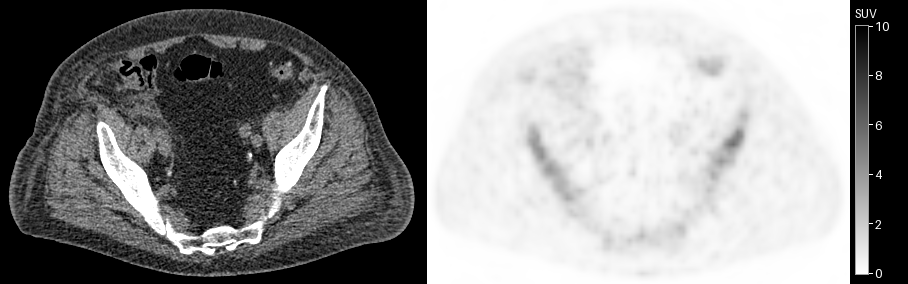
FDG PET/CT, axial slice; left: CT; right: PET, darker meaning more uptake.
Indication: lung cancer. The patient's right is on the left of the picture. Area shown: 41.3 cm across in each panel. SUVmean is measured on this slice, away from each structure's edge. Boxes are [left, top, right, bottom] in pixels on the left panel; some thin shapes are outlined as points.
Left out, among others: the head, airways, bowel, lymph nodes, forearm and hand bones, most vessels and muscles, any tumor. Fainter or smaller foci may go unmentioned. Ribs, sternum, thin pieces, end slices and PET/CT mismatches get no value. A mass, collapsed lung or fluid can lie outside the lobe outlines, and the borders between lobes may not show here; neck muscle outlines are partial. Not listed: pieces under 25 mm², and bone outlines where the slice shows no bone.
Pelvis.
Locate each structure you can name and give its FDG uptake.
Left iliac artery at [239, 124, 250, 136]. Right external iliac artery at [153, 129, 167, 140]. Left external iliac vein: [250, 134, 262, 147]. Right iliac vein at [159, 141, 170, 156]. Left gluteus maximus, outline 356,180 369,197 361,210 331,220 279,247 265,245 263,238 311,198, SUVmean 0.5. The right gluteus maximus is at outline 54,198 89,201 91,205 167,241 175,249 175,254 163,256 66,222 54,214 51,204, SUVmean 0.4. Left gluteus medius [302, 108, 366, 194]: SUVmean 0.6. The right gluteus medius is at [48, 131, 118, 205], SUVmean 0.5. The left gluteus minimus is at outline 330,97 343,101 346,108 332,150 312,170 308,170 308,163 324,137 325,103, SUVmean 0.6. The right gluteus minimus is at outline 82,120 92,126 96,156 119,194 100,184 86,167 77,130, SUVmean 0.6. The left iliopsoas is at [262, 84, 318, 147], SUVmean 0.7. Right iliopsoas [99, 108, 152, 162]: SUVmean 0.8. Left ilium outline 324,84 327,87 318,145 295,184 277,194 279,191 274,190 277,187 277,154 304,128 308,112 and [270, 197, 279, 214]: SUVmean 2.8. Right ilium outline 100,121 109,126 119,150 146,174 164,230 157,231 148,224 103,167 97,134: SUVmean 2.7. Sacrum [167, 221, 262, 254]: SUVmean 1.5.